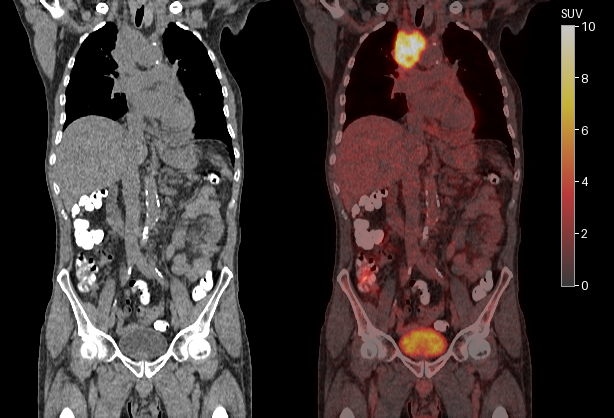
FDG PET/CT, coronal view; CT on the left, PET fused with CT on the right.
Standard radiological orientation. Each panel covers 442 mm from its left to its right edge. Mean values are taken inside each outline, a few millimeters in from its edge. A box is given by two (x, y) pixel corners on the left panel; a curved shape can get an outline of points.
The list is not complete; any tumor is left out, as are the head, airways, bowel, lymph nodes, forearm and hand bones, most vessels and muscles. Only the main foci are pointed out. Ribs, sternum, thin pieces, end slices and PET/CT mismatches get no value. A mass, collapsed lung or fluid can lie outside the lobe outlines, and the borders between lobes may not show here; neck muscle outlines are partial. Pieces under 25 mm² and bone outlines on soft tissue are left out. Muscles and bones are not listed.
The plane lies in the middle of the trunk.
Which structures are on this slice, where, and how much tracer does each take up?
Left adrenal gland: (163, 174)-(180, 183). Urinary bladder (119, 328)-(166, 357): peak SUV 6.7 in this picture. The liver is at (54, 116)-(146, 211), SUVmean 1.6. Left lower lobe (193, 107)-(234, 160): SUVmean 0.4. Right lower lobe (63, 88)-(126, 128): SUVmean 0.4. The right middle lobe is at (83, 84)-(123, 106). Left upper lobe, (162, 22)-(221, 111), SUVmean 0.4. Right upper lobe, (66, 22)-(117, 89), SUVmean 0.4. The pancreas is at (186, 172)-(198, 179). Spleen at (213, 156)-(231, 175). Stomach (160, 144)-(197, 170): SUVmean 1.5. Left thyroid lobe, (143, 2)-(151, 25), SUVmean 0.9. The right thyroid lobe is at (129, 0)-(135, 18). Myocardium, (174, 101)-(194, 136) and (161, 120)-(173, 130), SUVmean 1.5. Left atrium, (132, 90)-(173, 119), SUVmean 1.3. Right atrium: (130, 114)-(139, 121). Left ventricle, (164, 107)-(185, 130), SUVmean 1.1. The aorta is at (144, 172)-(159, 231) and (140, 49)-(160, 65) and (149, 165)-(153, 170), SUVmean 1.3. The left iliac artery is at (155, 268)-(166, 286) and (170, 302)-(175, 314). Left common iliac artery at (150, 261)-(153, 267). Right iliac artery: (120, 266)-(131, 286) and (111, 298)-(115, 312). Left iliac vein (134, 251)-(155, 278) and (172, 315)-(178, 329): SUVmean 1.2. Right iliac vein: (108, 313)-(114, 327). The right common iliac vein is at (127, 253)-(133, 265). The inferior vena cava is at (121, 156)-(139, 250) and (127, 116)-(143, 145), SUVmean 1.3. Pulmonary artery (115, 66)-(171, 89): SUVmean 1.4.
Increased uptake in the chest, right of the midline, next to the right upper lobe and the aorta covers (112, 30)-(146, 78) (peak above SUV 10, the top of the scale).